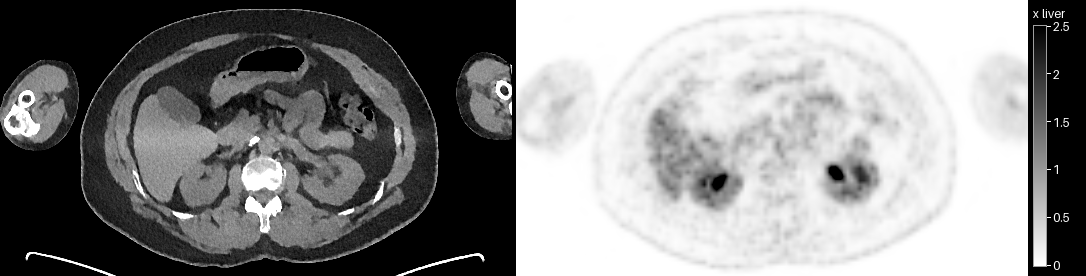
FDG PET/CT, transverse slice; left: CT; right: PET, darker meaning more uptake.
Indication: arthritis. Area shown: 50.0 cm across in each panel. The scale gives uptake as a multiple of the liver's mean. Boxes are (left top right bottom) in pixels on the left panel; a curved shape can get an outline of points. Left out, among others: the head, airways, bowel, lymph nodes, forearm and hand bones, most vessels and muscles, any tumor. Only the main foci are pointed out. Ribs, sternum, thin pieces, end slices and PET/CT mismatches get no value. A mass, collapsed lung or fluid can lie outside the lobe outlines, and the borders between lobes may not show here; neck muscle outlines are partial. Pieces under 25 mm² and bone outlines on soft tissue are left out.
Abdominal level.
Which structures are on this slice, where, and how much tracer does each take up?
Anatomy and uptake:
Gallbladder: (156 87 198 126); mean uptake 0.3 times the liver's
Left kidney: (304 153 364 204); mean uptake 1.3 times the liver's
Right kidney: (178 160 225 205); mean uptake 1.5 times the liver's
Liver: (132 94 215 199); mean uptake on this slice 0.9 times the whole liver's mean
Pancreas: (227 110 260 139); mean uptake 0.6 times the liver's
Stomach: (213 44 307 96); mean uptake 0.3 times the liver's
Aorta: (258 134 275 153); mean uptake 0.7 times the liver's
Inferior vena cava: (233 137 248 149)
Left deep back muscles: (272 206 334 245); mean uptake 0.2 times the liver's
Right deep back muscles: (188 212 257 248); mean uptake 0.2 times the liver's
Left psoas: (286 165 296 191)
Right psoas: (228 166 239 197)
Vertebrae (parts of two levels): (243 157 280 190) and (244 197 254 210) and (272 197 280 211) and (251 202 276 231)
Right ribs: (134 171 143 196) and (174 212 193 218)
Left ribs: (394 131 400 142) and (372 181 384 204) and (338 209 353 214)
Increased uptake in or close to the left kidney lies at (313 166 327 179) and (343 168 348 180); brightest of these: peak above 2.5 times the liver's mean, the top of the scale. Increased uptake in or close to the right kidney lies at (195 174 210 190); peak above 2.5 times the liver's mean, the top of the scale.